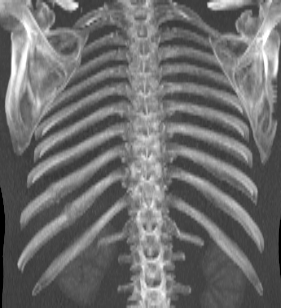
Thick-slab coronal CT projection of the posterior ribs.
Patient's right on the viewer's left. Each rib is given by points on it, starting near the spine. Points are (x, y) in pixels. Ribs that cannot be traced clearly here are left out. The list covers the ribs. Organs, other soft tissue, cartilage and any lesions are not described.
Right 1st rib: (108, 11) (89, 18)
Right 2nd rib: (110, 21) (91, 28) (72, 39)
Right 3rd rib: (113, 38) (93, 46) (73, 57)
Right 4th rib: (115, 54) (94, 64) (73, 75)
Right 5th rib: (115, 71) (94, 80) (73, 91)
Right 6th rib: (115, 88) (94, 97) (74, 108)
Right 7th rib: (116, 108) (95, 116) (74, 129)
Right 8th rib: (116, 130) (96, 141) (75, 152)
Right 9th rib: (116, 151) (96, 164) (75, 179)
Right 10th rib: (117, 175) (96, 190) (77, 209)
Right 11th rib: (118, 205) (99, 226) (80, 245)
Right 12th rib: (121, 235) (100, 244)
Left 1st rib: (187, 11)
Left 2nd rib: (190, 22) (212, 33)
Left 3rd rib: (171, 34) (192, 36) (214, 45)
Left 4th rib: (173, 51) (194, 53) (215, 60)
Left 5th rib: (173, 68) (194, 69) (215, 77)
Left 6th rib: (173, 87) (194, 88) (215, 94)
Left 7th rib: (174, 107) (195, 109) (216, 116)
Left 8th rib: (174, 126) (195, 131) (216, 140)
Left 9th rib: (175, 151) (196, 156) (217, 168)
Left 10th rib: (175, 172) (196, 182) (218, 197)
Left 11th rib: (176, 202) (198, 217) (221, 239)
Left 12th rib: (178, 233) (200, 242)